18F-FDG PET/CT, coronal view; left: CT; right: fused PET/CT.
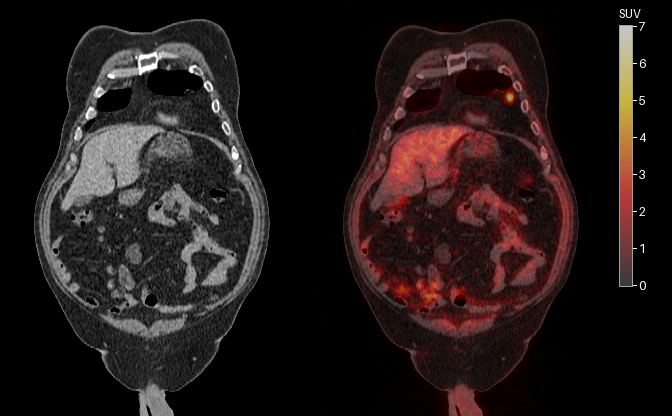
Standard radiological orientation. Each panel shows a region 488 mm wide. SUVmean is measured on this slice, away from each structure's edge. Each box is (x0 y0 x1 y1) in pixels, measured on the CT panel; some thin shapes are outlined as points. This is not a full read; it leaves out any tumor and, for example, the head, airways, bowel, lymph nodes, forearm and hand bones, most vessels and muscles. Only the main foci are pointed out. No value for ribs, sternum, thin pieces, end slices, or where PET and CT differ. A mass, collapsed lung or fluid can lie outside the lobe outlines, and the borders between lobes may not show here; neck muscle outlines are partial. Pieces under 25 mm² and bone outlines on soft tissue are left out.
The plane lies in the front part of the trunk.
Outlined structures:
- Gallbladder: (73 195 90 205); SUVmean about 1.1
- Liver: (61 126 163 209); SUVmean about 2.1
- Right middle lobe: (98 92 128 110) and (87 120 92 126); SUVmean about 0.4
- Left upper lobe: (149 73 200 95); SUVmean about 0.3
- Stomach: (145 131 191 164) and (119 187 144 203); SUVmean about 1.2
- Right ventricle: (156 112 177 123)
- Sternum: (138 52 158 74)
- Right ribs: (93 88 99 96) and (86 109 89 119)
- Left ribs: (190 66 202 76) and (204 82 211 91) and (211 101 217 111) and (221 122 229 134) and (232 146 237 158)
A focus of increased uptake lies in the chest, left of the midline, at (197 92 203 102); peak SUV 6.8 in this picture.